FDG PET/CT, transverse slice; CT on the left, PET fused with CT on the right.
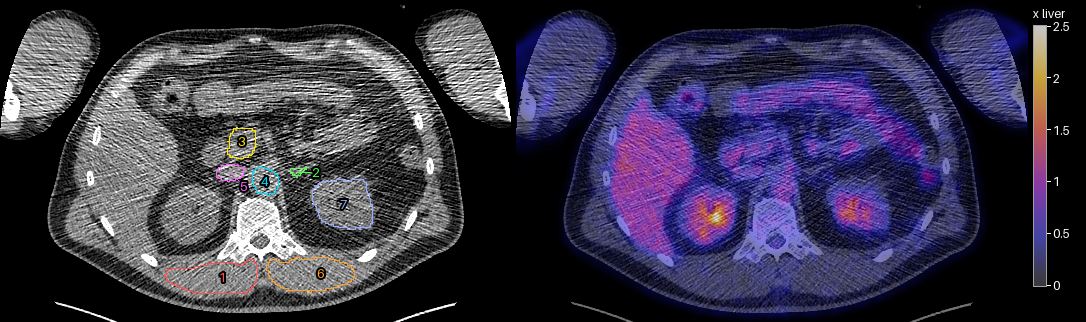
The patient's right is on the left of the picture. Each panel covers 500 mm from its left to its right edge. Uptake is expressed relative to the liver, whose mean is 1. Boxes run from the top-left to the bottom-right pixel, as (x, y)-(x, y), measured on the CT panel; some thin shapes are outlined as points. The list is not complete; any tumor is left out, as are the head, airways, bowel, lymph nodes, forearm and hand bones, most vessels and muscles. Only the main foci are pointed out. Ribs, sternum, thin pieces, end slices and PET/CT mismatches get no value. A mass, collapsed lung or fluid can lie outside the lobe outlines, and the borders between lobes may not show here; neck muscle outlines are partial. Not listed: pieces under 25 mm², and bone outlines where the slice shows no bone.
The slice passes through the abdomen.
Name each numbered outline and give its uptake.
1: right paraspinal muscles, about 0.2 x liver
2: left adrenal
3: pancreas, about 0.6 x liver
4: aorta, about 0.7 x liver
5: IVC, about 0.6 x liver
6: left paraspinal muscles, about 0.2 x liver
7: left kidney, about 0.8 x liver
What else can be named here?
Right kidney: (164, 187)-(220, 244); about 1.2 x liver
Liver: (95, 90)-(182, 255); here 1.0 times the whole liver's mean
Spleen: (398, 211)-(403, 218)
Right humerus: (4, 81)-(20, 120); about 0.4 x liver
Vertebra: (232, 197)-(290, 262); about 0.5 x liver
Right ribs: (92, 126)-(100, 144) and (87, 171)-(93, 184) and (101, 216)-(113, 235) and (218, 236)-(236, 258) and (141, 254)-(156, 265)
Left ribs: (414, 114)-(422, 128) and (428, 159)-(433, 173) and (405, 211)-(416, 230) and (284, 235)-(306, 255) and (358, 249)-(376, 261)
Increased uptake in or close to the right kidney lies at (195, 213)-(203, 222); peak above the display maximum of 2.5 x liver.